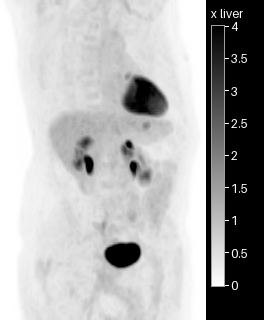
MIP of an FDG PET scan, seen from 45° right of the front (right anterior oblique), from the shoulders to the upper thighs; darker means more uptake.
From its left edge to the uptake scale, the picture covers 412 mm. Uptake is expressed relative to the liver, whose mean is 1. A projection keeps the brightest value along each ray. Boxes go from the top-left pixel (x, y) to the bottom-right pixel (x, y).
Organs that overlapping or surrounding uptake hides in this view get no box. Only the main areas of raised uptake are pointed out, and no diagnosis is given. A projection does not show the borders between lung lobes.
The heart is at (96, 72) to (169, 118), peak over 4 x liver, where the scale ends. The liver is at (45, 107) to (158, 188), projected value about 1.1 x the liver's mean. Right kidney (54, 129) to (98, 185): peak over 4 x liver, where the scale ends. The left kidney is at (112, 137) to (155, 190), peak over 4 x liver, where the scale ends. Urinary bladder, (102, 242) to (142, 270), peak over 4 x liver, where the scale ends.
A focus of increased uptake lies in the left lung field, in or next to the left lower lobe, at (124, 72) to (131, 80); peak uptake 1.8 times the liver's mean.
There is also increased uptake at (124, 139) to (134, 150) on this projection (peak over 4 x liver, where the scale ends).